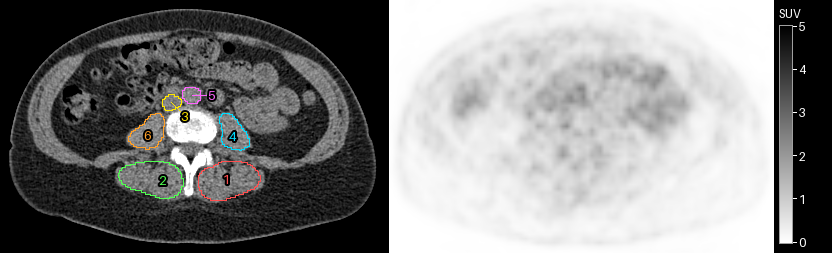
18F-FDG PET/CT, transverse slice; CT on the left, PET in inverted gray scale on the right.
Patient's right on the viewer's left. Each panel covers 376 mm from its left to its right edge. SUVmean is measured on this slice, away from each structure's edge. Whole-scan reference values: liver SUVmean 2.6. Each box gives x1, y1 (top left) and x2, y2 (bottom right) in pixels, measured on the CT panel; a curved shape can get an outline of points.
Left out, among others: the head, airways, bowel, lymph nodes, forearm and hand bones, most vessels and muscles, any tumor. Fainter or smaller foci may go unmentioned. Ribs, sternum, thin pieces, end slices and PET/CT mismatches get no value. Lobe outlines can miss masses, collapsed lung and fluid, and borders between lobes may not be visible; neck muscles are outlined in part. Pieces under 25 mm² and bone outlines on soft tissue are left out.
The slice passes through the abdomen.
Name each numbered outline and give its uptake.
1: left deep back muscles, SUVmean 0.7
2: right deep back muscles, SUVmean 0.7
3: inferior vena cava, SUVmean 1.7, below the liver
4: left psoas, SUVmean 0.9
5: aorta, SUVmean 1.9, below the liver
6: right psoas, SUVmean 1.0
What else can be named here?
Vertebrae (parts of two levels): x1=167 y1=111 x2=215 y2=143 and x1=170 y1=147 x2=178 y2=160 and x1=204 y1=150 x2=212 y2=164 and outline 178,153 183,154 190,167 198,154 203,153 204,156 204,164 199,166 192,176 192,194 189,195 185,194 187,175 184,167 175,160; SUVmean 1.2